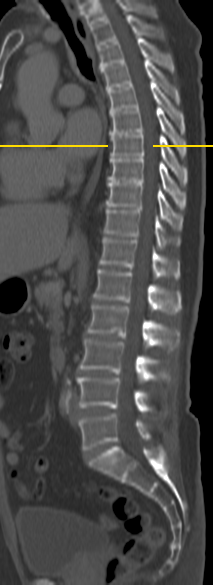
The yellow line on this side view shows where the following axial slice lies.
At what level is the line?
The slice is at T8.
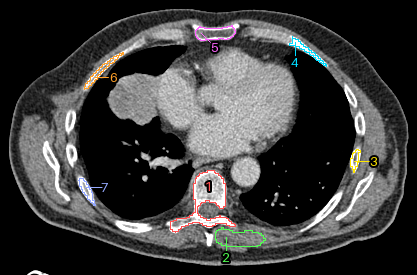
Transverse CT slice, soft-tissue window.
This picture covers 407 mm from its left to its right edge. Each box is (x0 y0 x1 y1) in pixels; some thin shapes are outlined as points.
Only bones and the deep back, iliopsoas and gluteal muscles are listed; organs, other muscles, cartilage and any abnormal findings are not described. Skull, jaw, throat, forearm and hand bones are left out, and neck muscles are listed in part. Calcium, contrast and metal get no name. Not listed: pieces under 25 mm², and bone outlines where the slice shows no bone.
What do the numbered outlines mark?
1: T8 vertebra
2: left deep back muscles
3: left rib
4: left rib
5: sternum
6: right rib
7: right rib
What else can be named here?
Part of T7: (206 232 211 245)
Left scapula: outline 370,174 372,178 368,186 355,200 350,210 338,219 337,217 350,206 358,183
Right scapula: outline 45,142 47,142 58,163 58,186 67,196 67,199 56,189 55,172 43,154
Right deep back muscles: (156 226 203 245)
Right ribs: (65 112 74 132) and (67 144 75 166) and (116 221 151 231)
Left ribs: (346 86 355 106) and (355 113 365 134) and (301 193 340 231)